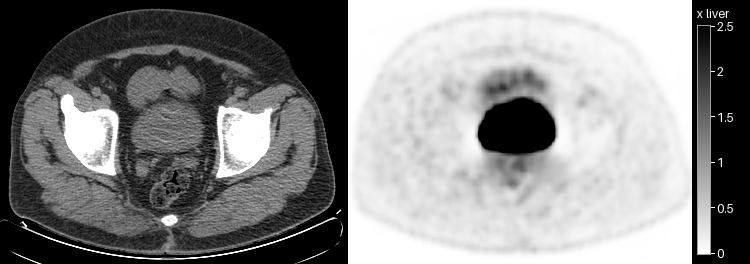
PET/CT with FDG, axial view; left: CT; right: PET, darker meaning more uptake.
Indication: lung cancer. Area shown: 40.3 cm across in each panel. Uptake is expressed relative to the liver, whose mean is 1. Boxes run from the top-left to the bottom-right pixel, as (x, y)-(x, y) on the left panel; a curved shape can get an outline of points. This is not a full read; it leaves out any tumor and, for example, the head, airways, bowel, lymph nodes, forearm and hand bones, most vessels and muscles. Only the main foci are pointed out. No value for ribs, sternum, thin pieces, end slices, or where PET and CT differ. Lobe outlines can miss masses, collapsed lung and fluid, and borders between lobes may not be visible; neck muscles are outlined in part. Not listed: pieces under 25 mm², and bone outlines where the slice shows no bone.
The slice passes through the pelvis.
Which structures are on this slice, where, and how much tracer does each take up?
The urinary bladder is at (132, 104)-(201, 150), peak over 2.5 x liver, where the scale ends. Left external iliac or femoral artery at (235, 87)-(245, 96). Right external iliac or femoral artery at (92, 87)-(100, 95). The left external iliac or femoral vein is at (225, 95)-(236, 105). Right external iliac or femoral vein at (100, 95)-(110, 105). Left gluteus maximus (189, 173)-(307, 236): mean uptake 0.3 times the liver's. Right gluteus maximus, (33, 170)-(146, 235), mean uptake 0.3 times the liver's. The left gluteus medius is at (273, 112)-(311, 176), mean uptake 0.2 times the liver's. The right gluteus medius is at (22, 105)-(56, 173), mean uptake 0.3 times the liver's. The left gluteus minimus is at (260, 107)-(292, 167), mean uptake 0.2 times the liver's. Right gluteus minimus outline (46, 98) (53, 101) (58, 128) (79, 164) (63, 160) (46, 137) (42, 124) (43, 103): mean uptake 0.3 times the liver's. Left iliopsoas, (238, 87)-(284, 112), mean uptake 0.3 times the liver's. Right iliopsoas, (56, 82)-(102, 111), mean uptake 0.3 times the liver's. Left ilium and acetabulum, (217, 107)-(269, 177), mean uptake 0.2 times the liver's. Right ilium and acetabulum (61, 95)-(116, 174): mean uptake 0.3 times the liver's. The coccyx or lowest sacrum is at (146, 215)-(183, 225). The left femur is at (236, 127)-(259, 153).